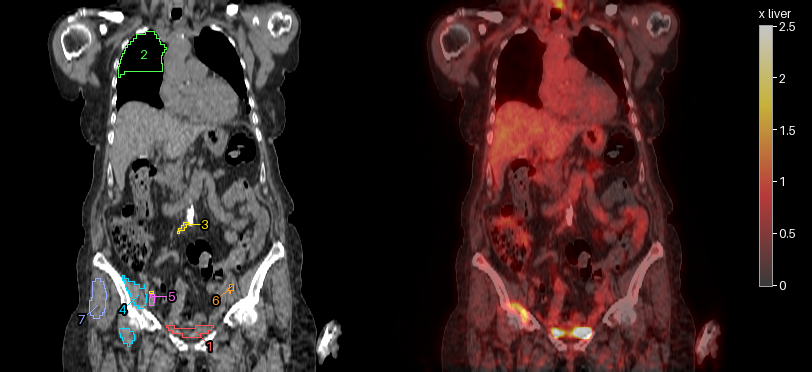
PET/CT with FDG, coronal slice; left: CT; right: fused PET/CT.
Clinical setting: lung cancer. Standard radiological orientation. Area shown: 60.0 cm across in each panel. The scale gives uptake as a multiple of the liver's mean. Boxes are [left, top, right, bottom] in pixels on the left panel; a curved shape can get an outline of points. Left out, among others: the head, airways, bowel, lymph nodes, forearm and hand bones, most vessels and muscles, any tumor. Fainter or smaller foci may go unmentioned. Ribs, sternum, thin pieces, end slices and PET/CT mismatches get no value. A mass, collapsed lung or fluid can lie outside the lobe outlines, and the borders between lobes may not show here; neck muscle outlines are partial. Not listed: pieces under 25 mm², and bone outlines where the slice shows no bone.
The plane lies in the front part of the trunk.
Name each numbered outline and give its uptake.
1: urinary bladder, peak above 2.5 times the liver's mean, the top of the scale
2: right upper lobe, mean uptake 0.2 times the liver's
3: right iliac or femoral artery
4: right iliopsoas, mean uptake 0.4 times the liver's
5: right external iliac or femoral vein
6: left external iliac artery
7: right gluteus medius, mean uptake 0.4 times the liver's
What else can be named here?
Liver: [111, 100, 209, 190]; mean uptake on this slice 1.0 times the whole liver's mean
Right middle lobe: [116, 72, 162, 105]; mean uptake 0.3 times the liver's
Left upper lobe: [195, 28, 246, 96] and [247, 106, 249, 112]; mean uptake 0.2 times the liver's
Pancreas: [164, 166, 182, 199] and [197, 159, 203, 165]; mean uptake 0.6 times the liver's
Stomach: [204, 125, 228, 155]; mean uptake 0.8 times the liver's
Left thyroid lobe: [185, 9, 186, 15]
Right thyroid lobe: [168, 3, 171, 18]
Myocardium: [194, 78, 238, 121]; mean uptake 0.6 times the liver's
Right atrium: [158, 75, 183, 115]; mean uptake 0.8 times the liver's
Left ventricle: [205, 84, 233, 118]; mean uptake 0.6 times the liver's
Right ventricle: [181, 94, 203, 121]; mean uptake 0.7 times the liver's
Aorta: [164, 38, 191, 90] and [187, 203, 193, 221]; mean uptake 0.8 times the liver's
Left external iliac or femoral vein: [227, 294, 233, 305]
Portal and splenic vein: [190, 156, 195, 162] and [155, 144, 160, 146]
Main pulmonary artery: [187, 59, 206, 83]; mean uptake 0.7 times the liver's
Left gluteus medius: [273, 259, 288, 308]; mean uptake 0.3 times the liver's
Left gluteus minimus: [263, 269, 274, 312]; mean uptake 0.3 times the liver's
Right gluteus minimus: [101, 272, 116, 312]; mean uptake 0.4 times the liver's
Left iliopsoas: outline 258,263 261,263 261,265 250,281 247,293 237,299 234,291 231,290 229,275 234,281 239,281 245,272 253,269 and [246, 319, 266, 340]; mean uptake 0.3 times the liver's
Left ilium and acetabulum: outline 273,244 281,244 283,255 275,258 274,262 271,262 266,269 258,291 257,302 247,303 240,324 226,324 224,319 229,309 235,306 239,300 244,300 248,296 253,278 265,262; mean uptake 0.5 times the liver's
Left pubic bone: [195, 331, 214, 349]
Right ilium, acetabulum and superior pubic ramus: outline 96,253 102,253 108,265 117,272 126,288 131,305 135,309 146,309 147,313 151,313 154,316 160,327 155,327 154,330 146,330 145,327 141,327 137,318 133,318 130,315 129,309 124,308 122,305 114,278 104,268 94,265 93,259; mean uptake 0.8 times the liver's
Right pubic bone: [170, 334, 186, 349]
Left clavicle: [228, 6, 236, 15]
Right clavicle: [103, 13, 122, 21]
Left femur: [243, 309, 256, 324]
Right femur: [129, 316, 137, 327]
Left humerus: [268, 13, 291, 37]; mean uptake 0.1 times the liver's
Right humerus: [61, 25, 90, 58]; mean uptake 0.2 times the liver's
Left scapula: [253, 19, 258, 24]
Right scapula: [69, 16, 79, 24] and [100, 25, 106, 33]
Right ribs: [136, 28, 146, 33] and [122, 38, 127, 49] and [114, 56, 118, 71] and [112, 75, 116, 87] and [113, 94, 116, 105] and [111, 113, 115, 124] and [108, 131, 113, 143] and [108, 163, 112, 180]
Left ribs: [212, 25, 220, 30] and [229, 38, 234, 46] and [240, 59, 244, 68] and [245, 78, 248, 90] and [249, 97, 253, 105] and [253, 113, 257, 124] and [256, 128, 260, 140] and [260, 163, 264, 180]
On PET there is increased uptake at [174, 328, 184, 337] and [194, 328, 211, 337], in or next to the urinary bladder (highest among them: peak above 2.5 times the liver's mean, the top of the scale).
A focus of increased uptake lies in the lower neck, near the midline, at [177, 0, 184, 8]; peak uptake 1.8 times the liver's mean.